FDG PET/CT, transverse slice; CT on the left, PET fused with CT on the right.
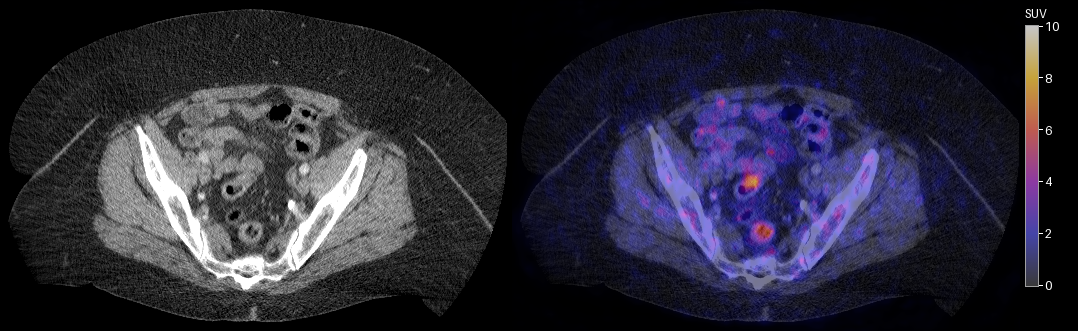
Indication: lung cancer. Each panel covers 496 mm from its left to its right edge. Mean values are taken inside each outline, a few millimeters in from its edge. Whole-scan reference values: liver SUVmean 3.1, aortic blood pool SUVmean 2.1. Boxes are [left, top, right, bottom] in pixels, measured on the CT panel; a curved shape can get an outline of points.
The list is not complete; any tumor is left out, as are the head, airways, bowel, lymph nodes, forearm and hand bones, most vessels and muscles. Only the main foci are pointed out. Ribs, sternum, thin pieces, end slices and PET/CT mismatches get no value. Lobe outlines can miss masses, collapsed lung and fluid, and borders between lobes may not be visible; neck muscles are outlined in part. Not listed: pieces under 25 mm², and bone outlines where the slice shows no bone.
Pelvic level.
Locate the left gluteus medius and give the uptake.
At [331, 157, 409, 242]; SUVmean about 1.2.
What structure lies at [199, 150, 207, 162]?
Right iliac artery.
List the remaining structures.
Sacrum: outline 294,232 296,237 292,249 289,249 293,269 288,269 278,280 262,277 249,288 242,288 229,274 217,277 200,262 204,253 202,234 213,259 230,264 250,257 261,257 267,263 275,263 284,256; SUVmean about 1.5
Right ilium: outline 137,127 149,138 159,163 184,193 190,212 198,221 199,237 203,243 199,256 191,251 171,225 167,210 148,179; SUVmean about 2.1
Left gluteus minimus: outline 373,152 380,153 383,163 363,200 347,209 347,204 361,185 368,155; SUVmean about 1.1
Left iliopsoas: [308, 135, 363, 196]; SUVmean about 1.3
Left iliac artery: [299, 163, 309, 174]
Right iliopsoas: [145, 123, 196, 189]; SUVmean about 1.4
Right iliac vein: [199, 164, 210, 182]
Right gluteus maximus: outline 99,217 181,250 198,263 206,275 206,283 191,282 169,269 122,253 103,242 96,229; SUVmean about 0.8
Right gluteus minimus: outline 131,135 138,141 142,166 158,202 154,202 143,191 134,174 128,149; SUVmean about 0.9
Left ilium: outline 359,149 366,153 366,160 358,188 323,240 296,268 291,250 299,236 300,224 311,216 320,198 344,176; SUVmean about 2.3
Left gluteus maximus: outline 399,232 403,232 406,239 389,253 342,266 303,285 291,285 305,267 331,250 365,238; SUVmean about 0.7
Left iliac vein: [296, 177, 309, 196]
Right gluteus medius: [102, 140, 170, 234]; SUVmean about 1.4
Further areas of uptake in the abdomen or pelvis: [231, 173, 246, 188] and [243, 225, 260, 237]; highest among them: peak SUV 8.0 in this picture.